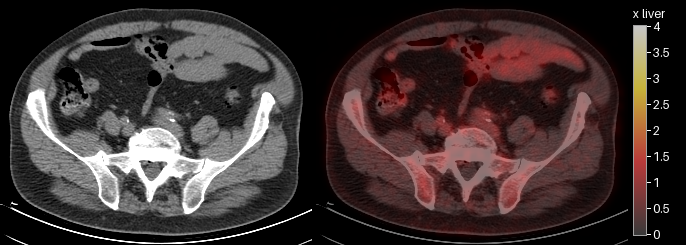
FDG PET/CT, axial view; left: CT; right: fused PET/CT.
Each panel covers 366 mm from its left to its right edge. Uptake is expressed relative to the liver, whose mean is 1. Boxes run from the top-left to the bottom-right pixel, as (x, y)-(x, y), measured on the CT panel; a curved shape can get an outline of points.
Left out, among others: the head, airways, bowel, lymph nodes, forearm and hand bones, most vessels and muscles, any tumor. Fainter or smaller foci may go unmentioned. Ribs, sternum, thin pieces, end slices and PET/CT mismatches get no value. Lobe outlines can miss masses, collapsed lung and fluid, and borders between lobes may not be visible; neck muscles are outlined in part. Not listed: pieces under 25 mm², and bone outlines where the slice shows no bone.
Pelvic level.
Structures:
- Left iliac artery: (158, 108)-(177, 121)
- Right iliac artery: (120, 116)-(128, 124)
- Left iliac vein: (153, 116)-(182, 138)
- Right iliac vein: (122, 123)-(134, 135)
- Left deep back muscles: (155, 187)-(178, 215); mean uptake 0.3 times the liver's
- Right deep back muscles: (121, 182)-(144, 212); mean uptake 0.3 times the liver's
- Left gluteus maximus: (203, 186)-(256, 214); mean uptake 0.3 times the liver's
- Right gluteus maximus: (50, 182)-(97, 209); mean uptake 0.3 times the liver's
- Left gluteus medius: outline (275, 122) (280, 125) (284, 136) (284, 151) (277, 169) (265, 177) (244, 180) (216, 190) (210, 189) (212, 182) (220, 174) (262, 146); mean uptake 0.3 times the liver's
- Right gluteus medius: outline (25, 119) (50, 145) (86, 168) (93, 175) (95, 186) (87, 189) (40, 169) (31, 159) (22, 135) (21, 123); mean uptake 0.4 times the liver's
- Left iliopsoas: (191, 103)-(258, 158); mean uptake 0.3 times the liver's
- Right iliacus: (61, 133)-(103, 154); mean uptake 0.4 times the liver's
- Right psoas: (98, 113)-(120, 134); mean uptake 0.4 times the liver's
- Left ilium: outline (264, 93) (270, 94) (274, 101) (268, 112) (264, 133) (210, 180) (202, 201) (194, 210) (184, 212) (186, 184) (202, 170) (205, 161) (226, 161) (238, 153) (250, 139); mean uptake 0.7 times the liver's
- Right ilium: outline (38, 89) (42, 89) (44, 93) (48, 125) (61, 141) (87, 157) (103, 152) (102, 161) (116, 178) (117, 208) (110, 207) (99, 197) (98, 182) (90, 167) (49, 138) (32, 118) (26, 103) (29, 95); mean uptake 0.8 times the liver's
- Sacrum: outline (133, 146) (174, 149) (182, 157) (203, 160) (203, 163) (197, 172) (188, 171) (180, 177) (168, 176) (156, 187) (149, 200) (146, 186) (134, 168) (125, 172) (115, 164) (106, 164) (103, 159) (103, 154) (125, 153); mean uptake 0.6 times the liver's
- Vertebra: (132, 128)-(179, 149); mean uptake 0.7 times the liver's